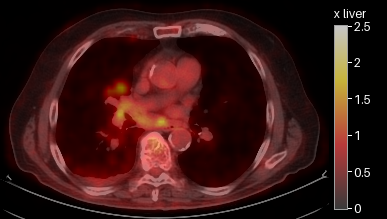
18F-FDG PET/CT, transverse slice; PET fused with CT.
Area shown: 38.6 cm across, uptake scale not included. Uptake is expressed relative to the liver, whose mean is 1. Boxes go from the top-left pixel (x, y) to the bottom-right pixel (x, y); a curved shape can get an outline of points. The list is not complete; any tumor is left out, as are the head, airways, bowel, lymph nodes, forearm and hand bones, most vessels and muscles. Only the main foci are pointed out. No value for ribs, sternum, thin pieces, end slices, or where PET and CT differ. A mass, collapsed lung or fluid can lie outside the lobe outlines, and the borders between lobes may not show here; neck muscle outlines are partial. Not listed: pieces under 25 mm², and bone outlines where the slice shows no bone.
Thoracic level.
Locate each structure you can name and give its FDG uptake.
| Structure | Location | Uptake |
|---|---|---|
| left lower lobe | (179, 135) to (256, 187) | mean uptake 0.2 times the liver's |
| right lower lobe | (56, 120) to (141, 177) | mean uptake 0.4 times the liver's |
| right middle lobe | (57, 62) to (131, 126) | mean uptake 0.3 times the liver's |
| left upper lobe | (179, 36) to (265, 151) | mean uptake 0.2 times the liver's |
| right upper lobe | (77, 38) to (158, 74) | mean uptake 0.2 times the liver's |
| aorta | (150, 65) to (176, 88) and (169, 127) to (191, 149) | mean uptake 0.8 times the liver's |
| pulmonary artery | (175, 60) to (199, 89) and (134, 98) to (163, 111) and (204, 131) to (211, 139) | mean uptake 0.8 times the liver's |
| left deep back muscles | (160, 187) to (192, 200) | mean uptake 0.4 times the liver's |
| right deep back muscles | (119, 185) to (150, 199) | - |
| left scapula | (265, 151) to (286, 168) | - |
| sternum | (153, 26) to (181, 38) | - |
| vertebrae (parts of two levels) | (141, 132) to (171, 170) and (129, 174) to (182, 190) and (152, 188) to (157, 200) | mean uptake 1.0 times the liver's |
| right ribs | (68, 43) to (88, 67) and (50, 101) to (56, 126) and (51, 140) to (65, 173) and (79, 185) to (113, 194) | - |
| left ribs | (250, 53) to (265, 78) and (266, 103) to (273, 126) and (253, 141) to (268, 168) and (200, 187) to (229, 194) | - |
A focus of increased uptake lies in the chest, near the midline, at (157, 119) to (165, 125); peak uptake 1.7 times the liver's mean.